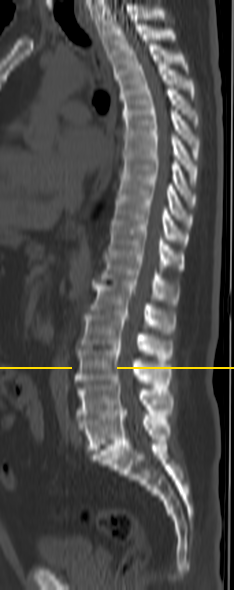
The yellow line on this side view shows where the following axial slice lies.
The line crosses the L3 vertebral body.
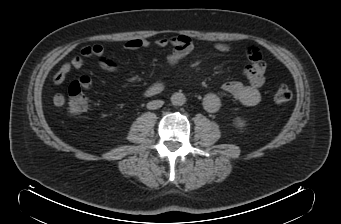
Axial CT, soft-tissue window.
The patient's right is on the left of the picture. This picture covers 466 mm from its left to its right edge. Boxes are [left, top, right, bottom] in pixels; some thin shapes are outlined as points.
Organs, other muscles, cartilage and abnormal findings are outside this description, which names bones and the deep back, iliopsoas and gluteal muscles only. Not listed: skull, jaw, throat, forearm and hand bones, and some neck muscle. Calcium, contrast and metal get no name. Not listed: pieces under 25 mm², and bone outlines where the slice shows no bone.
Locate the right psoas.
At [129, 113, 156, 142].
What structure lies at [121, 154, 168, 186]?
Right deep back muscles.
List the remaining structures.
Left psoas: [194, 116, 218, 146]
Left deep back muscles: [178, 156, 228, 188]
L3 vertebra: outline 172,113 178,113 187,120 189,145 208,155 197,152 178,154 173,161 173,179 170,179 169,157 160,153 155,146 161,142 159,125 162,118